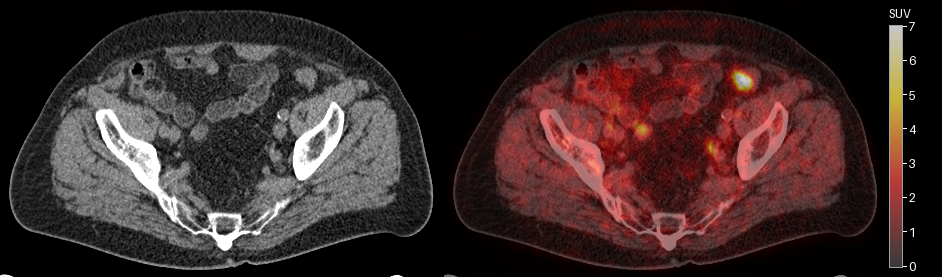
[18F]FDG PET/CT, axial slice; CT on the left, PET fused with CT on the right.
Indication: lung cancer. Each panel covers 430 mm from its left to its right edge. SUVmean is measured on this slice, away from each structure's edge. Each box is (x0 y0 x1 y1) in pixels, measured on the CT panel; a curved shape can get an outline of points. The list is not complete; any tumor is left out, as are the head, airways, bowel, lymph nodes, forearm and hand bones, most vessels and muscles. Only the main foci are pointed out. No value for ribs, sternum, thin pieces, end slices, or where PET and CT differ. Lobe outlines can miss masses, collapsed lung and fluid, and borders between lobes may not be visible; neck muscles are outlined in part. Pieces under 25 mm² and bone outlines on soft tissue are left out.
Pelvic level.
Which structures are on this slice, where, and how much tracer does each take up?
| Structure | Location | Uptake |
|---|---|---|
| left iliac artery | (277 109 288 120) | - |
| right iliac artery | (159 123 168 135) | - |
| left iliac vein | (274 123 287 137) | - |
| right iliac vein | (168 126 179 140) | - |
| left gluteus maximus | (265 179 387 243) | mean SUV 1.0 |
| right gluteus maximus | (57 186 187 245) | mean SUV 1.0 |
| left gluteus medius | (320 107 396 185) | mean SUV 1.4 |
| right gluteus medius | (54 119 131 188) | mean SUV 1.4 |
| left gluteus minimus | outline 359,104 368,107 361,134 335,162 323,166 348,131 349,116 | mean SUV 1.3 |
| right gluteus minimus | outline 80,112 90,113 102,140 128,171 108,162 92,148 80,122 | mean SUV 1.2 |
| left iliopsoas muscle | (289 81 356 132) | mean SUV 1.5 |
| right iliopsoas muscle | (89 92 156 138) | mean SUV 1.6 |
| left iliac bone | (293 103 342 178) | mean SUV 1.8 |
| right iliac bone | outline 99,110 113,112 129,135 142,139 155,149 158,183 170,198 170,212 163,209 159,196 146,188 105,142 95,118 | mean SUV 1.9 |
| sacrum | outline 172,199 178,201 177,210 182,208 180,203 187,207 188,217 200,227 208,226 209,213 235,213 241,218 242,225 248,226 277,204 278,209 258,234 243,232 231,240 227,249 223,249 207,232 194,234 180,225 174,217 | mean SUV 1.1 |
There is also increased uptake at (289 72 306 89) (peak above the display maximum of SUV 7), outside the named organs.